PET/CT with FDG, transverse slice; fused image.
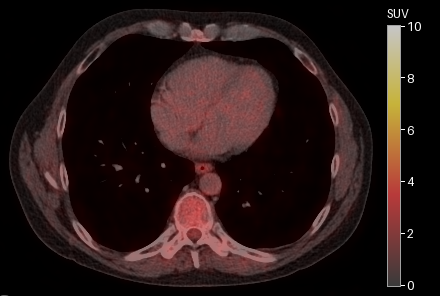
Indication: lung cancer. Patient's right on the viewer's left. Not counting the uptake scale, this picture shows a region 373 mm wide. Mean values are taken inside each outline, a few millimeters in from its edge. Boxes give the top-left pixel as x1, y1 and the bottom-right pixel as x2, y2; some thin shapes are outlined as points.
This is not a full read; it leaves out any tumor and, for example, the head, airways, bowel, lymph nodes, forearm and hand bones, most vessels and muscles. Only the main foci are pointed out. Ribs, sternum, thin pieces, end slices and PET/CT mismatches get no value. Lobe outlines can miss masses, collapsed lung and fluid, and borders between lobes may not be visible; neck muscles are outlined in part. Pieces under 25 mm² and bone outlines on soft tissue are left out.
Thoracic level.
Left lower lobe x1=216 y1=102 x2=334 y2=248: SUVmean about 0.3. Right lower lobe, x1=64 y1=115 x2=194 y2=251, SUVmean about 0.3. Right middle lobe, x1=67 y1=35 x2=190 y2=123, SUVmean about 0.2. The left upper lobe is at outline 253,39 281,42 317,79 326,99 293,115 263,137 275,115 281,92 275,73 257,58 222,52 202,44, SUVmean about 0.3. Myocardium outline 247,64 269,68 277,82 277,103 263,134 249,146 236,147 233,144 246,136 264,114 268,100 265,76 258,71 245,72 226,100 213,107 204,120 202,108 228,76: SUVmean about 1.1. The left atrium is at x1=191 y1=124 x2=232 y2=157, SUVmean about 1.3. Right atrium, x1=147 y1=84 x2=200 y2=149, SUVmean about 1.3. Left ventricle, x1=205 y1=72 x2=267 y2=143, SUVmean about 1.4. Right ventricle x1=170 y1=55 x2=244 y2=112: SUVmean about 1.2. The aorta is at x1=199 y1=173 x2=221 y2=194, SUVmean about 1.4. Left deep back muscles, x1=201 y1=249 x2=250 y2=272, SUVmean about 1.1. Right deep back muscles, x1=139 y1=250 x2=190 y2=272, SUVmean about 1.1. Right scapula: x1=46 y1=173 x2=56 y2=187. Sternum: x1=182 y1=25 x2=211 y2=41. Vertebrae (parts of two levels) x1=162 y1=192 x2=226 y2=257 and x1=191 y1=252 x2=198 y2=266: SUVmean about 2.6. Right ribs at x1=78 y1=47 x2=100 y2=74 and x1=58 y1=110 x2=66 y2=137 and x1=61 y1=165 x2=67 y2=189 and x1=73 y1=221 x2=98 y2=249 and outline 171,225 174,226 174,232 158,252 134,260 127,258 131,253 157,240. The left ribs are at x1=295 y1=49 x2=317 y2=74 and x1=330 y1=104 x2=337 y2=126 and x1=332 y1=155 x2=338 y2=177 and x1=312 y1=205 x2=329 y2=234 and outline 215,223 238,244 274,258 267,261 256,260 231,251 213,231.